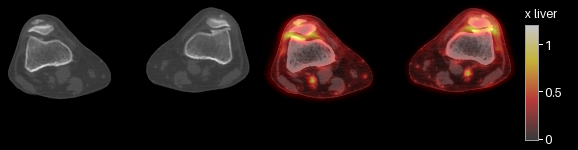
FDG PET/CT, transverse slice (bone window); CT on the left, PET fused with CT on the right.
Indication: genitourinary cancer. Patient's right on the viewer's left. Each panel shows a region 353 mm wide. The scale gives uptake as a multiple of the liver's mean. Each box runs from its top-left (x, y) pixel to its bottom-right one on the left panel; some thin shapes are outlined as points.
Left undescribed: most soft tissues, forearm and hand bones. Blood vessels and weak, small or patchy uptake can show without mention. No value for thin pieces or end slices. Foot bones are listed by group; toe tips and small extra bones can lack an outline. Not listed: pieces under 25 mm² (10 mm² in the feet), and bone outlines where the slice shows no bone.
At or near the knees.
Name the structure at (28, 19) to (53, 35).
Right patella, mean uptake 0.4 times the liver's.
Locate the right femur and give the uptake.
At (25, 35) to (72, 72); mean uptake 0.1 times the liver's away from the focus.
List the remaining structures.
Left femur: (184, 27) to (232, 64); mean uptake 0.1 times the liver's outside the focus
Left patella: (206, 15) to (229, 28); mean uptake 0.5 times the liver's
A focus of increased uptake lies at the edge of the right femur, at (25, 33) to (38, 38); peak uptake 1.0 times the liver's mean. Focal uptake at the edge of the left femur, at (207, 27) to (215, 31): peak uptake 0.9 times the liver's mean. Focal uptake in the left knee region, next to the left femur, at (227, 28) to (233, 33): peak uptake 0.9 times the liver's mean. A blood vessel, other physiologic uptake, inflammation or a lesion can look like this.